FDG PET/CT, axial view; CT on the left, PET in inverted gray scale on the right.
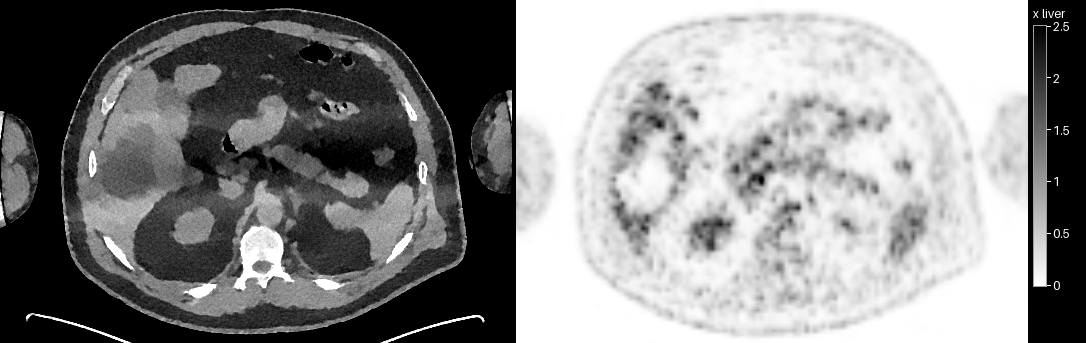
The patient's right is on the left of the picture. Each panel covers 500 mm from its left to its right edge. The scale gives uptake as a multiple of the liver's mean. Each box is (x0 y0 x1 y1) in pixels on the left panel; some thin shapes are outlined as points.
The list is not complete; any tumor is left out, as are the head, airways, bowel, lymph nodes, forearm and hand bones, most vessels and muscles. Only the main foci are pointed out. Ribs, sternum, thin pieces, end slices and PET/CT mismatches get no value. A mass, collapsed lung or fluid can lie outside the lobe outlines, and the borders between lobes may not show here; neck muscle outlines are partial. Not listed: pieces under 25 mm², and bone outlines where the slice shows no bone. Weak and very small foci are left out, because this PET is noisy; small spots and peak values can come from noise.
Abdominal level.
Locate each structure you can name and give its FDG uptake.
| Structure | Location | Uptake |
|---|---|---|
| left adrenal | (288 189 304 210) | - |
| gallbladder | (156 82 171 90) | - |
| right kidney | (170 206 214 245) | about 1.4 x liver |
| liver | (99 65 221 254) | mean uptake on this slice 0.7 times the whole liver's mean |
| pancreas | (262 142 331 176) and (342 172 369 194) | about 0.8 x liver |
| spleen | (327 185 413 261) | about 0.9 x liver |
| stomach with its contents | (229 97 286 147) | about 0.7 x liver; within 1 cm of its outline or inside it: up to 2.1 x liver |
| aorta | (256 194 281 225) | about 1.1 x liver |
| IVC | (219 179 243 198) | about 1.2 x liver |
| portal or splenic vein | (312 174 350 193) and (219 165 232 171) | - |
| left paraspinal muscles | (269 280 339 306) | about 0.4 x liver |
| right paraspinal muscles | (195 281 259 311) | about 0.4 x liver |
| vertebra | (239 226 284 288) | about 0.7 x liver |
| right ribs | (101 97 113 112) and (89 152 96 177) and (106 238 134 271) and (188 283 217 296) | - |
| left ribs | (403 97 416 120) and (420 163 427 183) and (386 235 410 262) and (312 278 339 288) | - |